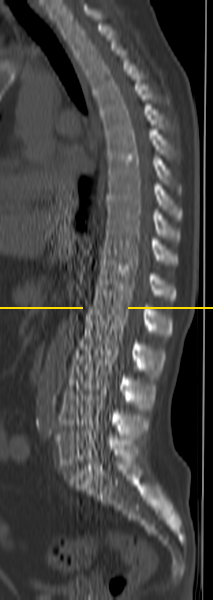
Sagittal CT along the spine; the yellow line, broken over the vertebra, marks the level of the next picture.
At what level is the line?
The line runs through the body of L1.
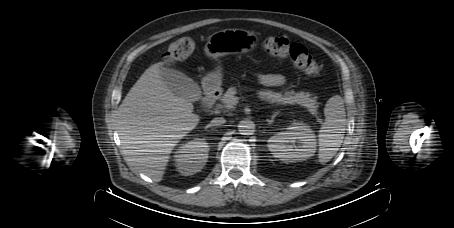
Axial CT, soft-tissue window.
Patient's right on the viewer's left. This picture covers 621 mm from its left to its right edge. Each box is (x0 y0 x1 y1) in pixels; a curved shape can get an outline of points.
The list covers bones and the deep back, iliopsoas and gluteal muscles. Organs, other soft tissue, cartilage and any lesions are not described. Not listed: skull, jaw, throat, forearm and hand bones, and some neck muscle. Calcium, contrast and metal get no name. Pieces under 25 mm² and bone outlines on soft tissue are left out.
[{"structure": "L1 vertebra", "location": "(210 142 263 186)"}, {"structure": "left 10th rib", "location": "(348 122 353 132)"}, {"structure": "left 11th rib", "location": "(334 153 343 164)"}, {"structure": "left 12th rib", "location": "(291 182 305 186)"}, {"structure": "right 10th rib", "location": "(114 132 118 144)"}, {"structure": "right 11th rib", "location": "(140 174 150 181)"}, {"structure": "right 12th rib", "location": "(187 187 199 192)"}, {"structure": "left humerus", "location": "(410 127 430 151)"}, {"structure": "right humerus", "location": "(37 135 53 154) and (37 143 44 147)"}, {"structure": "left deep back muscles", "location": "(239 185 289 205)"}, {"structure": "right deep back muscles", "location": "(184 187 232 204)"}, {"structure": "right psoas", "location": "(214 166 217 173)"}]